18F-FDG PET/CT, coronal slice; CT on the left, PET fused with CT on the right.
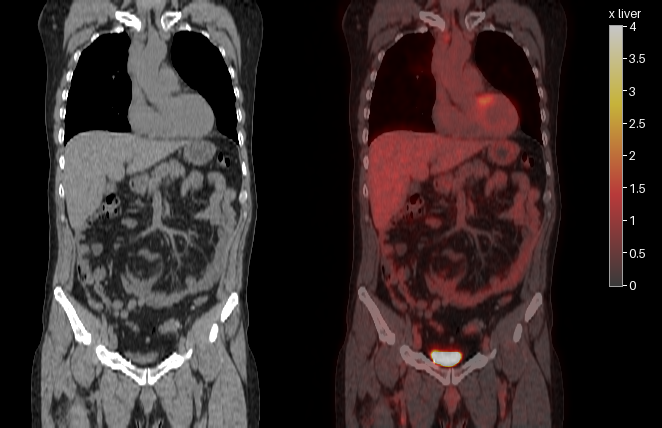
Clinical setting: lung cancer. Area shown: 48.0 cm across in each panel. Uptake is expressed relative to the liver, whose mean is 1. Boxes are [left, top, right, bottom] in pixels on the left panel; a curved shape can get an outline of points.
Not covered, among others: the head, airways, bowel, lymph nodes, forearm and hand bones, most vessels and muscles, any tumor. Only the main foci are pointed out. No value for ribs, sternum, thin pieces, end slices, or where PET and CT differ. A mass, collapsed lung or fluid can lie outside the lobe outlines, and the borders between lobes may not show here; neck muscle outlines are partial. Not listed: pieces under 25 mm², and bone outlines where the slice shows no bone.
The plane lies in the front part of the trunk.
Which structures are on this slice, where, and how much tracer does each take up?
On this slice:
- Urinary bladder: [126, 353, 157, 365]; peak above 4 times the liver's mean, the top of the scale
- Gallbladder: [103, 181, 117, 193]; mean uptake 0.4 times the liver's
- Liver: [64, 131, 188, 227]; here 1.0 times the whole liver's mean
- Right lower lobe: outline 75,125 101,125 101,127 89,127 88,130 78,130 77,133 72,133 64,143 65,128 74,128
- Right middle lobe: [65, 91, 130, 130]; mean uptake 0.2 times the liver's
- Left upper lobe: [172, 31, 237, 136]; mean uptake 0.2 times the liver's
- Right upper lobe: [71, 31, 131, 90]; mean uptake 0.3 times the liver's
- Pancreas: [145, 159, 185, 193]; mean uptake 0.6 times the liver's
- Stomach: [184, 141, 215, 165] and [138, 178, 145, 190]; mean uptake 0.6 times the liver's
- Left thyroid lobe: [152, 0, 161, 8]
- Right thyroid lobe: [142, 0, 151, 11]
- Myocardium: outline 174,94 200,94 201,97 207,100 213,109 214,124 206,136 179,136 175,130 169,127 164,109 174,108 172,99; mean uptake 0.9 times the liver's
- Right atrium: [127, 91, 158, 136]; mean uptake 0.7 times the liver's
- Left ventricle: [175, 100, 209, 133] and [166, 100, 173, 108]; mean uptake 0.8 times the liver's
- Right ventricle: [151, 112, 178, 140]; mean uptake 0.6 times the liver's
- Aorta: [138, 41, 167, 105]; mean uptake 0.7 times the liver's
- Left external iliac or femoral artery: [180, 337, 184, 343]
- Right external iliac artery: [108, 325, 112, 333]
- Left external iliac or femoral vein: [178, 341, 184, 352]
- Right external iliac or femoral vein: [109, 334, 117, 349]
- Portal and splenic vein: [126, 159, 131, 161]
- Pulmonary artery: [159, 69, 178, 90]; mean uptake 0.7 times the liver's
- Right gluteus medius: [51, 316, 55, 330]
- Left gluteus minimus: [230, 309, 234, 318]
- Right gluteus minimus: [57, 303, 69, 343]; mean uptake 0.3 times the liver's
- Left iliopsoas: [187, 300, 225, 380]; mean uptake 0.2 times the liver's
- Right iliopsoas: [73, 303, 107, 346] and [73, 366, 93, 386]; mean uptake 0.3 times the liver's
- Left pubic bone: outline 189,350 191,350 189,358 184,358 176,368 168,368 153,383 149,383 148,369 157,369 158,366 162,365 162,362 167,362 173,353 176,353 177,356 185,356; mean uptake 0.3 times the liver's
- Left ilium: [221, 294, 237, 321] and [209, 325, 217, 340]; mean uptake 0.2 times the liver's
- Right acetabulum and pubic bone: outline 97,347 104,347 108,353 118,353 124,362 130,362 130,365 134,366 135,369 142,369 145,372 145,383 138,383 134,377 125,374 120,368 111,368 110,365 103,365 103,362 98,358; mean uptake 0.4 times the liver's
- Right ilium: outline 56,287 60,287 63,296 66,297 74,309 78,321 86,333 90,334 90,343 79,343 78,340 75,340 75,334 67,312 59,300 56,299 54,293; mean uptake 0.3 times the liver's
- Left clavicle: [162, 12, 179, 30]; mean uptake 0.3 times the liver's
- Right clavicle: [116, 12, 139, 30]; mean uptake 0.3 times the liver's
- Right ribs: [113, 28, 122, 33] and [91, 34, 98, 40] and [75, 50, 79, 61] and [67, 72, 71, 80] and [62, 91, 67, 99] and [60, 109, 64, 118] and [59, 128, 63, 143] and [60, 156, 63, 168] and [59, 184, 63, 196]
- Left ribs: [203, 31, 208, 36] and [220, 47, 224, 55] and [229, 69, 233, 77] and [234, 87, 238, 96] and [237, 109, 240, 121] and [239, 131, 242, 146] and [242, 162, 246, 174]